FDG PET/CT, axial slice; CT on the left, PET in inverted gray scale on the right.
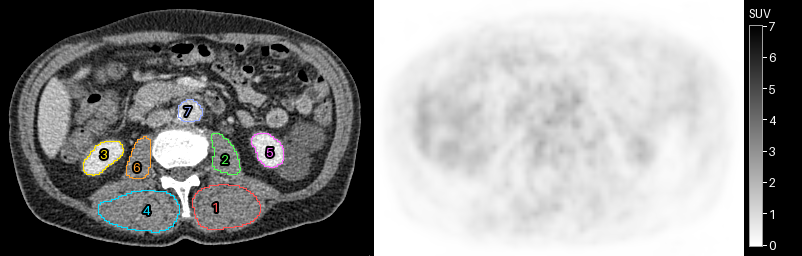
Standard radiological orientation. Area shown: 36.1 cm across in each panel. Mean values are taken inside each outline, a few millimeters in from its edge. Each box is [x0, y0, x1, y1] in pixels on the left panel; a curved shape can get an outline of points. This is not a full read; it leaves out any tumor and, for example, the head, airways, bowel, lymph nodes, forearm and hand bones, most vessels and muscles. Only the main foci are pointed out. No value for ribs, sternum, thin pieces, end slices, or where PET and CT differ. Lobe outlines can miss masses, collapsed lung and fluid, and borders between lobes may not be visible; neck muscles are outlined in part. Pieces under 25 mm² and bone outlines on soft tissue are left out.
The slice passes through the abdomen.
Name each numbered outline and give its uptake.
1: left deep back muscles, SUVmean about 0.7
2: left psoas, SUVmean about 1.0
3: right kidney
4: right deep back muscles, SUVmean about 0.8
5: left kidney
6: right psoas, SUVmean about 0.7
7: aorta, SUVmean about 1.8
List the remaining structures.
Gallbladder: [64, 79, 82, 97]
Liver: [38, 78, 69, 157] and [77, 68, 88, 77]; SUVmean about 1.5
Pancreas: [135, 81, 176, 104]; SUVmean about 1.2
Inferior vena cava: [147, 110, 171, 126]; SUVmean about 1.3
Vertebra: [152, 131, 206, 167] and outline 192,176 197,178 199,183 192,184 188,190 186,195 188,215 183,215 183,202 177,190 173,186 164,187 163,179 183,182; SUVmean about 1.2